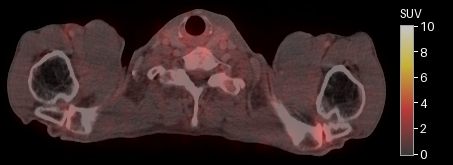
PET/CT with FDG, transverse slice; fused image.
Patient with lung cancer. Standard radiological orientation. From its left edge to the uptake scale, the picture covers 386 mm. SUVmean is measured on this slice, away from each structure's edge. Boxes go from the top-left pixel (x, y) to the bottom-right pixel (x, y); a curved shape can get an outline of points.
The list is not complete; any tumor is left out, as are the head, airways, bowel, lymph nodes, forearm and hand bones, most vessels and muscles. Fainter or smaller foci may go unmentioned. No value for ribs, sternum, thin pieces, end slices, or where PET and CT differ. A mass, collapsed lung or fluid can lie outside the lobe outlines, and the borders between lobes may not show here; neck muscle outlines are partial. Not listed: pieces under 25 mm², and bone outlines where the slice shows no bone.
Lower neck and top of the chest.
[{"structure": "left lobe of the thyroid", "location": "(208, 31) to (221, 46)"}, {"structure": "right lobe of the thyroid", "location": "(170, 36) to (182, 46)"}, {"structure": "left paraspinal muscles", "location": "(202, 94) to (225, 124)", "uptake": "mean SUV 0.8"}, {"structure": "right paraspinal muscles", "location": "(159, 90) to (187, 120)", "uptake": "mean SUV 0.7"}, {"structure": "left clavicle", "location": "(278, 107) to (322, 144)", "uptake": "mean SUV 1.0"}, {"structure": "right clavicle", "location": "(66, 106) to (95, 132)", "uptake": "mean SUV 0.8"}, {"structure": "left humerus", "location": "(317, 65) to (364, 123)", "uptake": "mean SUV 0.3"}, {"structure": "right humerus", "location": "(28, 50) to (77, 105)", "uptake": "mean SUV 0.3"}, {"structure": "left scapula", "location": "(323, 119) to (350, 140)", "uptake": "mean SUV 1.0"}, {"structure": "right scapula", "location": "(36, 103) to (68, 124)", "uptake": "mean SUV 0.6"}, {"structure": "vertebrae (parts of two levels)", "location": "(183, 47) to (219, 69) and outline (163, 70) (182, 70) (194, 87) (201, 88) (196, 101) (196, 112) (196, 99) (185, 84) (160, 83) (159, 74) and (209, 73) to (238, 93) and (209, 81) to (216, 84) and (192, 114) to (196, 124)", "uptake": "mean SUV 1.5"}, {"structure": "right rib", "location": "(148, 67) to (161, 78)"}]